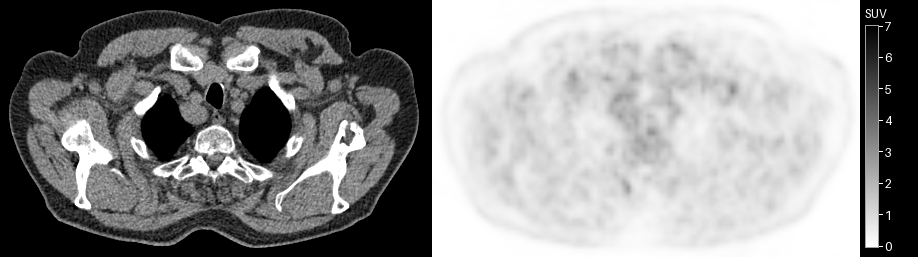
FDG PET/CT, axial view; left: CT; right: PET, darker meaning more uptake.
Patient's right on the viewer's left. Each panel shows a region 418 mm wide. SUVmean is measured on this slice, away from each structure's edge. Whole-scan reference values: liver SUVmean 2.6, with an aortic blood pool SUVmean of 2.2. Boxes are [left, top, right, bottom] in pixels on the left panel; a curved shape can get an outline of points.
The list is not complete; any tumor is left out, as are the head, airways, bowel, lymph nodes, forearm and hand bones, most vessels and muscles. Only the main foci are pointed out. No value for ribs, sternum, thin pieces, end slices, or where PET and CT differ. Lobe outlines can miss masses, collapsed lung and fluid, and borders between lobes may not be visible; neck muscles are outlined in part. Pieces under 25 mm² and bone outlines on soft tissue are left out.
Level of the thoracic inlet.
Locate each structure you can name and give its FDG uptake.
The upper lobe of the left lung is at [240, 88, 290, 161], mean SUV 0.6, well below the liver. Upper lobe of the right lung [143, 99, 191, 158]: mean SUV 0.6, well below the liver. The left lobe of the thyroid is at [217, 66, 232, 87]. Right lobe of the thyroid at [197, 66, 216, 86]. Left paraspinal muscles, [220, 179, 253, 207], mean SUV 1.0. Right paraspinal muscles [172, 177, 208, 205]: mean SUV 1.3. Left clavicle, [227, 45, 258, 71], mean SUV 1.5. Right clavicle, [170, 46, 202, 70], mean SUV 1.3. Right humerus at [61, 112, 80, 129]. The left scapula is at outline 343,120 354,122 361,128 365,143 345,156 346,172 338,192 347,202 347,207 332,211 333,178 326,171 297,182 283,195 279,207 279,195 318,161, mean SUV 1.0. Right scapula, outline 81,119 90,125 95,139 114,152 113,158 106,163 96,163 89,169 85,183 87,208 75,203 75,172 80,157 76,151 65,148 61,141 64,131, mean SUV 1.0. The vertebrae (parts of two levels) are at [195, 125, 234, 152] and [175, 157, 208, 179] and [218, 157, 251, 182], mean SUV 1.9. The right ribs are at [135, 88, 159, 115] and [132, 139, 148, 158] and [154, 157, 187, 176]. Left ribs: [269, 80, 294, 110] and [286, 137, 302, 156] and [238, 159, 271, 179].